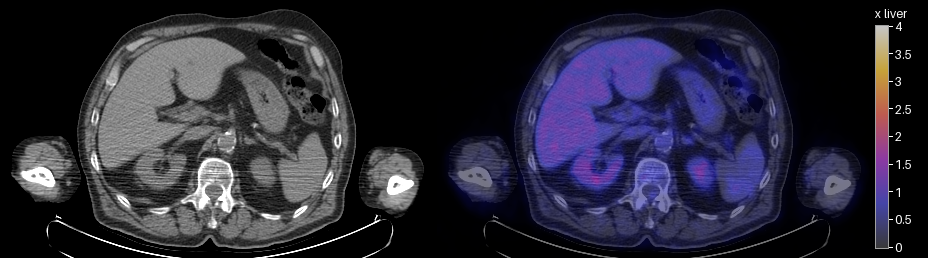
18F-FDG PET/CT, axial slice; left: CT; right: fused PET/CT.
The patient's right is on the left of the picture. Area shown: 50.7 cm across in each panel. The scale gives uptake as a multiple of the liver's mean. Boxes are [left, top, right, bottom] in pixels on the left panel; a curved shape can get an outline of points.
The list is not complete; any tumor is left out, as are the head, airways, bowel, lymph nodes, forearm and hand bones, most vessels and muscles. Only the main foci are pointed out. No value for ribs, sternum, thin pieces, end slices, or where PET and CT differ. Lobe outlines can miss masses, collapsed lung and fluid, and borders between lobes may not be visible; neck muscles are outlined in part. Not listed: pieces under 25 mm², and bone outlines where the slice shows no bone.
Abdomen.
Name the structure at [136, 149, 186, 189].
Right kidney, mean uptake 1.2 times the liver's.
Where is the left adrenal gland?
At [243, 136, 255, 144].
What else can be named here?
Spleen: [278, 133, 327, 201]; mean uptake 0.6 times the liver's
Vertebrae (parts of two levels): [181, 159, 241, 212] and [201, 202, 205, 207] and [221, 204, 224, 209] and [208, 217, 216, 227]; mean uptake 0.7 times the liver's
Aorta: [217, 132, 236, 150]; mean uptake 0.8 times the liver's
Inferior vena cava: [185, 125, 209, 139]; mean uptake 0.8 times the liver's
Right humerus: [22, 166, 54, 186]; mean uptake 0.1 times the liver's
Right deep back muscles: [145, 209, 204, 233]; mean uptake 0.3 times the liver's
Right ribs: [91, 110, 97, 124] and [91, 153, 98, 170] and [117, 196, 129, 207] and [150, 208, 168, 213]
Liver: [99, 37, 244, 168]; mean uptake on this slice 1.0 times the whole liver's mean
Left ribs: [332, 99, 337, 116] and [335, 134, 340, 147] and [323, 172, 332, 188] and [294, 206, 306, 217] and [261, 214, 279, 219]
Left deep back muscles: [220, 210, 273, 237]; mean uptake 0.3 times the liver's
Left humerus: [387, 175, 412, 194]; mean uptake 0.1 times the liver's
Portal and splenic vein: [177, 111, 195, 121] and [270, 141, 294, 157]
Stomach: [241, 70, 289, 132]; mean uptake 0.7 times the liver's
Left kidney: [251, 158, 275, 185]; mean uptake 1.2 times the liver's